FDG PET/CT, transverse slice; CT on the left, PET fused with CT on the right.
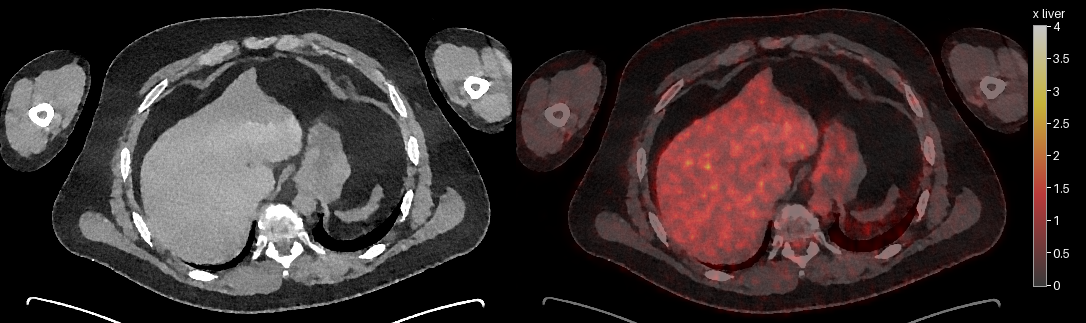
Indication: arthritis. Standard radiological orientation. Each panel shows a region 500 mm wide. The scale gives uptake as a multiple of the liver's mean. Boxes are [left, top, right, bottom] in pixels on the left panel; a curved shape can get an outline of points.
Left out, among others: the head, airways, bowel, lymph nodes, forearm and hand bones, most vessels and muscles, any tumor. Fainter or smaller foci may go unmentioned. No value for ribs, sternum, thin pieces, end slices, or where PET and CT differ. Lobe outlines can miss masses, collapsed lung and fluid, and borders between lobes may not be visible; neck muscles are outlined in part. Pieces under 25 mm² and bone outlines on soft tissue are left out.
Lower chest and upper abdomen.
Outlined structures:
Liver: [140, 67, 300, 264]; mean uptake on this slice 1.1 times the whole liver's mean
Left lower lobe: outline 398,207 400,211 392,228 380,240 358,251 325,248 313,234 320,224 328,238 338,242 357,241 386,224
Right lower lobe: [210, 232, 252, 269]
Spleen: [335, 187, 384, 225]
Stomach: [296, 118, 350, 202]; mean uptake 0.7 times the liver's
Aorta: [293, 193, 315, 214]; mean uptake 0.9 times the liver's
Inferior vena cava: [252, 189, 271, 202]
Left deep back muscles: [292, 254, 347, 280]; mean uptake 0.2 times the liver's
Right deep back muscles: [226, 261, 280, 290]; mean uptake 0.3 times the liver's
Left humerus: [465, 75, 489, 97]; mean uptake 0.2 times the liver's
Right humerus: [27, 103, 52, 125]; mean uptake 0.2 times the liver's
Sternum: [257, 40, 263, 45]
Vertebrae (parts of two levels): [267, 236, 301, 254] and [269, 252, 300, 268]
Right ribs: [138, 81, 166, 112] and [121, 148, 128, 180] and [134, 213, 151, 246] and [253, 237, 266, 258] and [191, 271, 217, 280]
Left ribs: [389, 85, 405, 116] and [409, 137, 417, 164] and [401, 191, 411, 221] and [300, 232, 325, 253] and [358, 245, 384, 258]